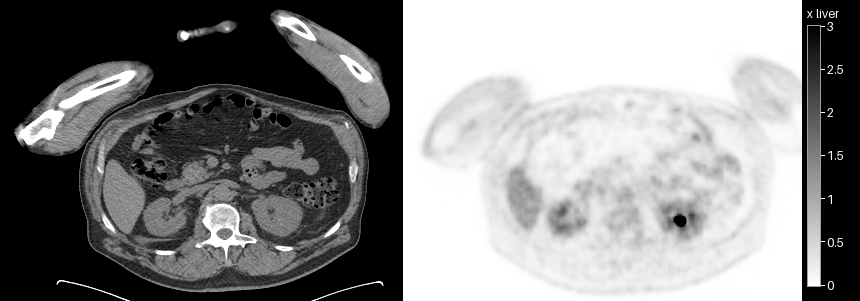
18F-FDG PET/CT, transverse slice; left: CT; right: PET, darker meaning more uptake.
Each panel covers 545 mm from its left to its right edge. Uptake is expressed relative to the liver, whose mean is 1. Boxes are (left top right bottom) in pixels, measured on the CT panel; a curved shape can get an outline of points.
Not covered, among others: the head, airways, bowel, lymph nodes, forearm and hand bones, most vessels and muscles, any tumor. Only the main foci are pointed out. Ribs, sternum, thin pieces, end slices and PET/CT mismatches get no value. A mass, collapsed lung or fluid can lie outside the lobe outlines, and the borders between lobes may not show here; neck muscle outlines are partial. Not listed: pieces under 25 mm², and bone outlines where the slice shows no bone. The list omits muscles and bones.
Abdomen.
On this slice:
- Left kidney: (251 195 301 236); mean uptake 1.9 times the liver's
- Right kidney: (144 198 186 236); mean uptake 1.3 times the liver's
- Liver: (103 160 144 233); here 1.0 times the whole liver's mean
- Pancreas: (182 161 211 183); mean uptake 0.5 times the liver's
- Aorta: (213 184 229 200); mean uptake 0.9 times the liver's
- Inferior vena cava: (192 184 203 191)
Increased uptake in or close to the left kidney lies at (270 214 283 227) and (286 214 290 218); highest among them: peak above 3 times the liver's mean, the top of the scale.